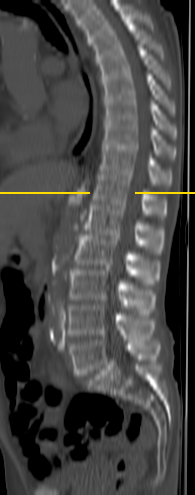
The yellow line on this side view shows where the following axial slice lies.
The line runs through the body of T12.
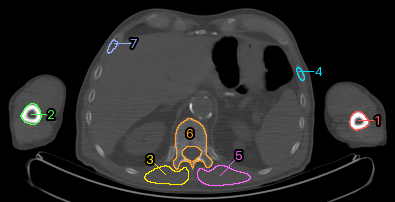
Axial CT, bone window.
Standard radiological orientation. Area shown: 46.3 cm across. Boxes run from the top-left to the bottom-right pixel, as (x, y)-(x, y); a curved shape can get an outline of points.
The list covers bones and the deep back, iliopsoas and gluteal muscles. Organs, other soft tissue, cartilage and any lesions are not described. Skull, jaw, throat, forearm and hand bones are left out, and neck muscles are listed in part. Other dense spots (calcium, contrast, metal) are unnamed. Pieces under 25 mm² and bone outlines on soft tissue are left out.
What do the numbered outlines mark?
1: left humerus
2: right humerus
3: right deep back muscles
4: left 7th rib
5: left deep back muscles
6: T12 vertebra
7: right 6th rib
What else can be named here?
Left 8th rib: (300, 94)-(305, 106)
Left 9th rib: (300, 117)-(303, 128)
Left 10th rib: (291, 143)-(298, 153)
Left 11th rib: (258, 168)-(271, 174)
Left 12th rib: (209, 148)-(217, 158)
Right 7th rib: (94, 66)-(101, 79)
Right 8th rib: (89, 90)-(94, 102)
Right 9th rib: (86, 111)-(90, 124)
Right 10th rib: (95, 145)-(103, 157)
Right 11th rib: (126, 168)-(137, 173)
Right 12th rib: (167, 147)-(174, 159)
Sternum: (199, 30)-(204, 33)